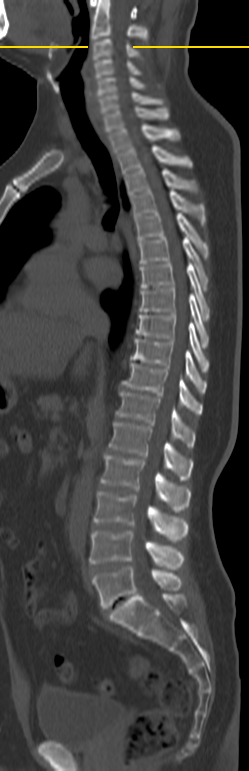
The yellow line on this side view shows where the following axial slice lies.
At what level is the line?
The line runs through the body of C3.
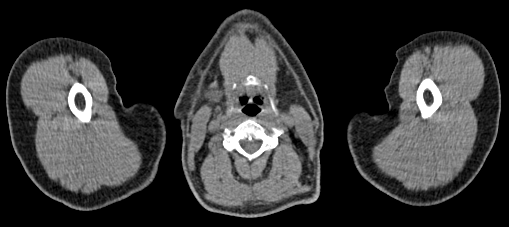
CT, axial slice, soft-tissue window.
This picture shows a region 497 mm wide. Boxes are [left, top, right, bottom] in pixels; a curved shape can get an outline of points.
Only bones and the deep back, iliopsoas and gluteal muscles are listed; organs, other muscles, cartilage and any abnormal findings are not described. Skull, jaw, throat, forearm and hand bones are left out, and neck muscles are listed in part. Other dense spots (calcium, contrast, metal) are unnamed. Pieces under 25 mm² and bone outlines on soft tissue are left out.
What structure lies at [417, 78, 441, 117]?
Left humerus.
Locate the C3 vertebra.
At [223, 121, 282, 158].
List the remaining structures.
Right humerus: [68, 83, 91, 122]